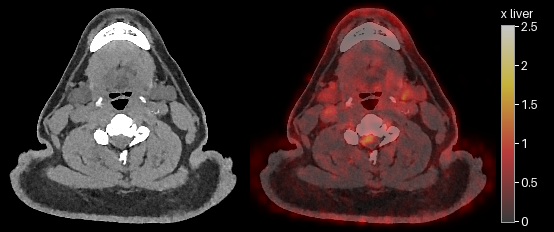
FDG PET/CT, axial slice; CT on the left, PET fused with CT on the right.
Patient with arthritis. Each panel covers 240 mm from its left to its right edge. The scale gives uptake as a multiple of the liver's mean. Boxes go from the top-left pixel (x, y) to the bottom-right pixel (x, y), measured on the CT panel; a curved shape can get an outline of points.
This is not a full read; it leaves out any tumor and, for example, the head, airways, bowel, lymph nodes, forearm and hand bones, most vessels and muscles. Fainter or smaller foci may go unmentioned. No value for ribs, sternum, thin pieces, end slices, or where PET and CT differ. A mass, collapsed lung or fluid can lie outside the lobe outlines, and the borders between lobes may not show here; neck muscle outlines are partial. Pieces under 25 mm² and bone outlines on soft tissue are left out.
Level of the middle cervical spine.
| Structure | Location |
|---|---|
| cervical vertebrae (parts of two levels) | (112, 115) to (129, 128) and (95, 121) to (115, 143) and (124, 121) to (147, 137) and (136, 135) to (147, 140) |